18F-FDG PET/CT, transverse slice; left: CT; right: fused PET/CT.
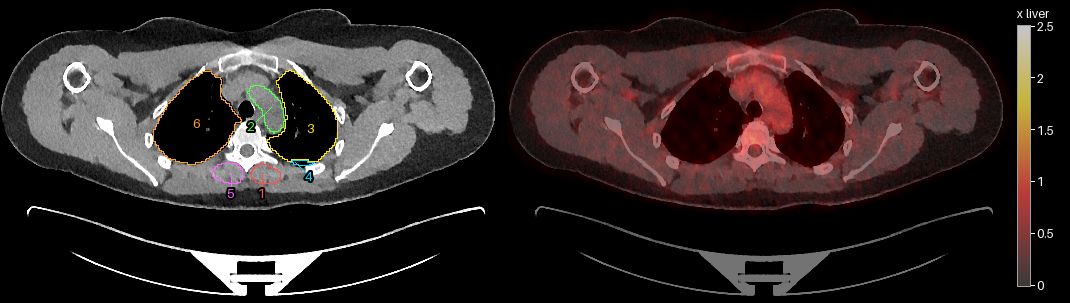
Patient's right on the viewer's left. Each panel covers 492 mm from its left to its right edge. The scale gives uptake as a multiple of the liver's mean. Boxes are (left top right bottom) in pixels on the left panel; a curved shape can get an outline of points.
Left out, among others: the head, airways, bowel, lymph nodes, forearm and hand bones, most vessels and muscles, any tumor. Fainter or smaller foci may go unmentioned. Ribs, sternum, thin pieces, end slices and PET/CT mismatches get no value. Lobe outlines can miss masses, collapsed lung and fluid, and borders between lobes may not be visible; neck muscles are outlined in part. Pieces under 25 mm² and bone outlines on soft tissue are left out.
Thoracic level.
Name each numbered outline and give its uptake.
1: left deep back muscles, mean uptake 0.3 times the liver's
2: aorta, mean uptake 0.8 times the liver's
3: left upper lobe, mean uptake 0.2 times the liver's
4: left lower lobe
5: right deep back muscles, mean uptake 0.3 times the liver's
6: right upper lobe, mean uptake 0.2 times the liver's
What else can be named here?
Left humerus: (407 62 432 90); mean uptake 0.3 times the liver's
Right humerus: (63 62 89 92); mean uptake 0.3 times the liver's
Left scapula: outline 384,123 392,123 393,128 389,135 378,140 374,150 355,170 344,178 336,179 339,174 354,168 368,155 378,138 379,129
Right scapula: outline 98,117 112,123 117,144 130,159 146,169 157,184 153,184 140,168 121,153 112,137 101,130 96,121
Sternum: (219 49 278 69)
Vertebra: (229 122 275 171); mean uptake 0.9 times the liver's
Right ribs: (154 101 166 117) and (144 134 151 147) and (227 138 232 147) and (158 157 170 168)
Left ribs: (297 67 311 83) and (334 106 344 123) and (262 139 273 153) and (335 140 344 153) and (306 163 323 174)